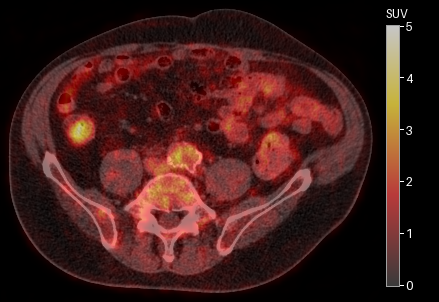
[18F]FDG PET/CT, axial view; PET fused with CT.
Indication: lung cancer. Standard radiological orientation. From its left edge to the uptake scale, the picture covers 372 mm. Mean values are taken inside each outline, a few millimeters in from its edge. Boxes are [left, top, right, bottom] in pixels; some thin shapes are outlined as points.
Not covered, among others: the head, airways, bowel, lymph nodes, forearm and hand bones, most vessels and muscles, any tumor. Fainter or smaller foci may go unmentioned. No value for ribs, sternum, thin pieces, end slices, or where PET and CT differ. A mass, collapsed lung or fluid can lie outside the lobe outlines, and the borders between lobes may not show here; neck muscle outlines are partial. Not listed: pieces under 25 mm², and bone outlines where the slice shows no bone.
Pelvic level.
The aorta is at [168, 144, 194, 162]. The left common iliac artery is at [173, 150, 201, 172]. Right common iliac artery: [167, 157, 172, 165]. Right common iliac vein: [148, 161, 154, 171]. The left paraspinal muscles are at [176, 238, 214, 273], mean SUV 0.9. The right paraspinal muscles are at [119, 229, 161, 269], mean SUV 0.9. The left gluteus medius is at outline 292,197 298,197 298,206 291,216 257,242 239,245 251,224, mean SUV 0.6. Right gluteus medius, outline 51,186 63,190 86,212 95,236 88,237 79,228 53,196, mean SUV 0.6. Left psoas muscle [205, 160, 249, 197]: mean SUV 1.0. Left iliacus muscle: [233, 198, 257, 211]. Right psoas muscle, [101, 150, 140, 191], mean SUV 1.0. The right iliacus muscle is at [78, 187, 104, 200]. Left iliac bone, outline 304,167 311,172 311,183 307,188 256,217 241,232 229,253 221,256 216,244 227,218 277,197 295,173, mean SUV 1.0. Right iliac bone outline 47,150 57,158 64,177 74,189 110,210 117,230 114,248 108,251 102,245 98,226 87,210 45,174 42,160: mean SUV 1.2. Vertebra [125, 173, 214, 260]: mean SUV 2.1.
There is increased uptake outside the named organs at [76, 125, 81, 134] (SUV up to 4.4 here).